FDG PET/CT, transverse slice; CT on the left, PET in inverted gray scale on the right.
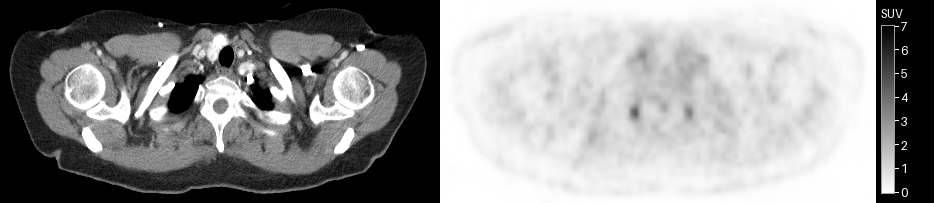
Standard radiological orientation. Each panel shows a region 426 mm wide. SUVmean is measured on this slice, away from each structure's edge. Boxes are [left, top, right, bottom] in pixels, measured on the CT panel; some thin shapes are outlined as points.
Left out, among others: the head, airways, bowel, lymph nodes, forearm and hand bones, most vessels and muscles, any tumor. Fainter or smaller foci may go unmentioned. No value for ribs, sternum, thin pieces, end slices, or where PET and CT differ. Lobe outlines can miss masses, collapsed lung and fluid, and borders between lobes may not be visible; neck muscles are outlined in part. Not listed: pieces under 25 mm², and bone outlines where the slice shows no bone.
Lower neck and top of the chest.
Structures:
Left upper lobe: [253, 87, 271, 109]
Right upper lobe: [169, 77, 200, 111]
Left thyroid lobe: [224, 38, 233, 44]
Right thyroid lobe: [207, 41, 219, 62]
Left deep back muscles: [225, 118, 251, 146]; SUVmean 1.2
Right deep back muscles: [184, 118, 214, 146]; SUVmean 1.3
Left clavicle: [269, 58, 293, 98]
Right clavicle: outline 172,57 175,57 175,61 168,74 143,113 136,117 134,113 154,77
Left humerus: [333, 66, 374, 112]; SUVmean 0.5
Right humerus: [64, 64, 105, 111]; SUVmean 0.6
Left scapula: [310, 95, 354, 122] and [335, 128, 354, 152]; SUVmean 0.8
Right scapula: [85, 90, 130, 122] and [81, 127, 101, 151]; SUVmean 0.8
Vertebrae (parts of two levels): [205, 77, 240, 96] and outline 207,93 220,95 211,106 218,115 226,112 230,105 224,95 237,97 238,105 248,113 246,117 232,116 224,123 221,129 223,149 216,146 215,126 201,112; SUVmean 1.4
Right ribs: [161, 83, 174, 94] and [195, 87, 204, 99] and [150, 107, 166, 119]
Left ribs: [248, 76, 252, 83] and [269, 87, 284, 99] and [243, 94, 257, 109] and [259, 110, 289, 123]